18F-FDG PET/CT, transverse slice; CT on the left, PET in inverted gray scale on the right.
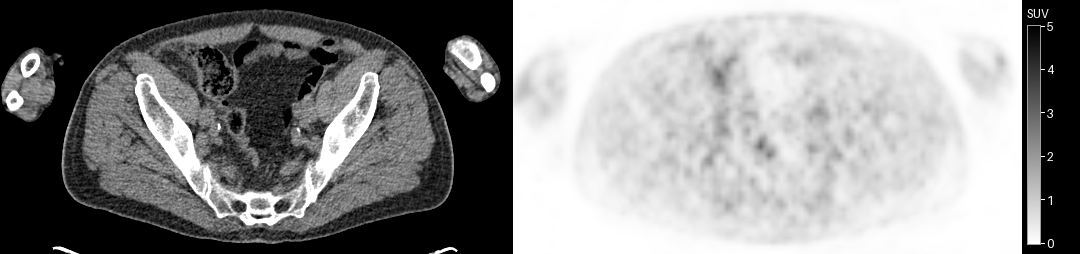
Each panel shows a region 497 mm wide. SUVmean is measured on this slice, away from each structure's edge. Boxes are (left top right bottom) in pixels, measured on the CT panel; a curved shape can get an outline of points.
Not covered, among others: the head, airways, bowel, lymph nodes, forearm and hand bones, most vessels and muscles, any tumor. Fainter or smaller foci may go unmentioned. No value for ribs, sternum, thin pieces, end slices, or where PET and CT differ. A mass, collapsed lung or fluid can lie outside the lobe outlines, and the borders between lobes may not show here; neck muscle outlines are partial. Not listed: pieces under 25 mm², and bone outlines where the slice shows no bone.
The slice passes through the pelvis.
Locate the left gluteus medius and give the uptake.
At (351 78 430 168); SUVmean 0.7.
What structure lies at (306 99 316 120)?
Left iliac artery.
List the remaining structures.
Right gluteus minimus: outline 120,75 130,79 134,108 143,125 159,142 162,154 143,143 121,118 115,89; SUVmean 0.6
Right iliac vein: (198 113 213 126)
Left iliac vein: (300 110 313 126)
Sacrum: (206 169 313 225); SUVmean 1.0
Left gluteus minimus: outline 389,73 399,78 393,114 376,137 357,148 357,142 380,112 381,89; SUVmean 0.7
Right ilium: outline 143,73 153,79 160,97 190,130 194,154 200,165 207,169 203,194 192,188 144,120 135,92 137,76; SUVmean 0.9
Left iliopsoas: (315 52 379 117); SUVmean 0.7
Right iliac artery: (201 107 213 115)
Right iliopsoas: (134 56 197 120); SUVmean 0.7
Right gluteus maximus: outline 92,158 119,162 170,181 202,199 216,222 211,226 200,225 153,203 107,189 92,168; SUVmean 0.6
Left gluteus maximus: (304 164 416 226); SUVmean 0.7
Right gluteus medius: (86 84 165 169); SUVmean 0.7
Left ilium: outline 368,72 376,73 379,84 370,123 312,198 309,172 320,158 324,133 335,116 357,94 361,78; SUVmean 1.0